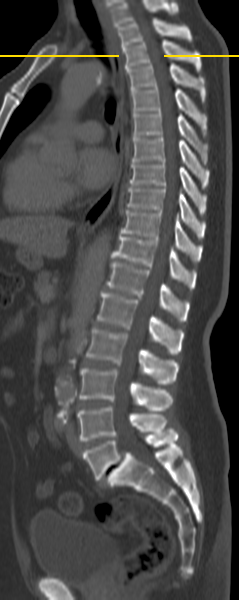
Sagittal CT along the spine; the yellow line, broken over the vertebra, marks the level of the next picture.
The line crosses the T3 vertebral body.
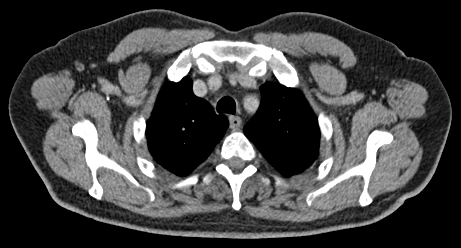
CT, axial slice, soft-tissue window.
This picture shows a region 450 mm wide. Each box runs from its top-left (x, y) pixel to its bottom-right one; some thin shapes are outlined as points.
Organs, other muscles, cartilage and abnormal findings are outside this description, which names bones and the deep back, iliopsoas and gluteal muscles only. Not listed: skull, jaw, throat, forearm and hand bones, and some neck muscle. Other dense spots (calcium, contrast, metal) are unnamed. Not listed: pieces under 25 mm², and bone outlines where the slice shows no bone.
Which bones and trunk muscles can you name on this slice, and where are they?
| Structure | Location |
|---|---|
| T3 | (221, 133) to (254, 160) and outline (217, 167) (228, 170) (232, 175) (240, 175) (244, 170) (256, 169) (253, 174) (240, 182) (237, 209) (232, 206) (234, 193) (231, 184) (217, 171) |
| left rib 1 | (269, 50) to (298, 86) |
| left rib 2 | (319, 116) to (332, 138) |
| left rib 3 | (317, 159) to (332, 178) |
| right rib 1 | (168, 50) to (192, 81) |
| right rib 2 | (134, 119) to (144, 141) |
| right rib 3 | (137, 159) to (153, 176) |
| right rib 4 | (179, 177) to (196, 185) |
| sternum | (202, 41) to (262, 64) |
| left clavicle | (249, 62) to (266, 75) |
| right clavicle | (196, 58) to (213, 71) |
| left scapula | outline (376, 130) (389, 133) (392, 139) (376, 151) (375, 165) (367, 185) (370, 202) (362, 205) (359, 201) (364, 180) (358, 175) (336, 183) (313, 198) (314, 191) (364, 160) (368, 137) |
| right scapula | outline (85, 120) (96, 130) (99, 150) (140, 186) (150, 189) (152, 200) (145, 189) (136, 186) (122, 173) (105, 167) (96, 172) (102, 189) (100, 198) (90, 193) (93, 178) (85, 159) (85, 142) (72, 132) (76, 123) |
| left paraspinal muscles | (242, 177) to (273, 203) |
| right paraspinal muscles | (194, 177) to (230, 201) |